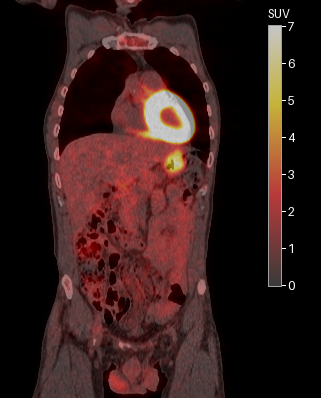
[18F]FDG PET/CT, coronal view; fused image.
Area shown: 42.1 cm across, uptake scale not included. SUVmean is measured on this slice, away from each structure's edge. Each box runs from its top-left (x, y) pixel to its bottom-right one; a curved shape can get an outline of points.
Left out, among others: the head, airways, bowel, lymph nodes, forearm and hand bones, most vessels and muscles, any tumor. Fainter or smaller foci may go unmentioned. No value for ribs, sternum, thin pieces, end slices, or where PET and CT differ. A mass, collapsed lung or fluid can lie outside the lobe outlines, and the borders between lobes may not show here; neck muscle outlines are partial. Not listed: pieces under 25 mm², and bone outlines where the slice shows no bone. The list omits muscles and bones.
The plane lies in the front part of the trunk.
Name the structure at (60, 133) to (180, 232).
Liver, mean SUV 1.5.
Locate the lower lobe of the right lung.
Outline (85, 131) (88, 131) (90, 134) (74, 138) (64, 145) (59, 153) (59, 139) (62, 139) (67, 135) (72, 135) (73, 133) (84, 133).
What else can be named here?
Upper lobe of the left lung: outline (155, 49) (166, 49) (174, 56) (181, 58) (201, 84) (206, 109) (206, 121) (208, 122) (208, 144) (192, 144) (192, 137) (195, 132) (195, 116) (187, 101) (169, 89) (160, 73) (146, 61) (146, 51) (154, 51); mean SUV 0.4
Left ventricle: (156, 105) to (185, 140); mean SUV 5.8
Right ventricular outflow tract where it becomes the main pulmonary artery: (142, 71) to (166, 102); mean SUV 3.4
Aorta: (125, 77) to (138, 98)
Right external iliac or femoral vein: (96, 329) to (102, 344)
Right external iliac or femoral artery: (88, 315) to (100, 346)
Upper lobe of the right lung: (65, 49) to (134, 102); mean SUV 0.4
Right atrium: (110, 90) to (131, 129); mean SUV 1.1
Stomach with its contents: (154, 154) to (184, 181); mean SUV 4.8
Left external iliac or femoral artery: (172, 329) to (175, 341)
Pancreas: (118, 171) to (154, 217); mean SUV 1.8
Lower lobe of the left lung: (194, 145) to (208, 153)
Gallbladder: (96, 182) to (105, 202)
Right ventricle: (125, 105) to (158, 138); mean SUV 2.1
Middle lobe of the right lung: (59, 96) to (116, 138); mean SUV 0.4
Heart muscle: outline (160, 98) (172, 99) (180, 105) (187, 116) (190, 132) (185, 142) (173, 144) (162, 140) (148, 127) (146, 123) (146, 107) (153, 99); above the display maximum of SUV 7